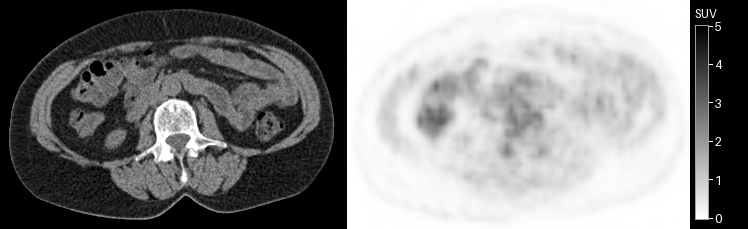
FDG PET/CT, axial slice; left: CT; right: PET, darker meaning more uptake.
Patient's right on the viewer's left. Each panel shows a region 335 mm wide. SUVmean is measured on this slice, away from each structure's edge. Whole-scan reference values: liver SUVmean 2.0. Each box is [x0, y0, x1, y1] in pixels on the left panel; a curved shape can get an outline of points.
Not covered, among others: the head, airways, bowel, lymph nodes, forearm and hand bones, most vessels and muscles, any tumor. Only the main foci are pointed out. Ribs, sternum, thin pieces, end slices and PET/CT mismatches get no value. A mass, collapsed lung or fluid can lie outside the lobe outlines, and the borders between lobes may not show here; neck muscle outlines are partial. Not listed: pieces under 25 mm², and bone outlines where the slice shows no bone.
Abdominal level.
The right kidney is at [105, 129, 126, 148]. Aorta [162, 76, 181, 95]: SUVmean 1.7, similar to the liver. Inferior vena cava at [152, 92, 163, 101]. Left deep back muscles, [190, 149, 241, 192], SUVmean 0.7. Right deep back muscles, [115, 161, 178, 197], SUVmean 0.8. The left psoas is at [198, 106, 220, 135], SUVmean 0.8. Right psoas, [139, 116, 151, 146], SUVmean 0.8. Vertebrae (parts of two levels), outline 170,99 186,102 194,112 198,132 205,138 224,142 226,146 188,148 192,136 186,132 173,132 164,138 169,149 158,162 152,152 136,160 136,156 158,140 155,113 and [190, 150, 195, 155] and [164, 152, 172, 160], SUVmean 2.0.